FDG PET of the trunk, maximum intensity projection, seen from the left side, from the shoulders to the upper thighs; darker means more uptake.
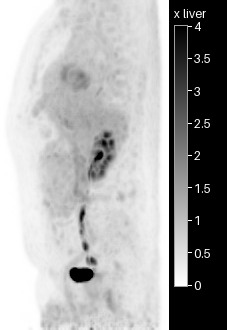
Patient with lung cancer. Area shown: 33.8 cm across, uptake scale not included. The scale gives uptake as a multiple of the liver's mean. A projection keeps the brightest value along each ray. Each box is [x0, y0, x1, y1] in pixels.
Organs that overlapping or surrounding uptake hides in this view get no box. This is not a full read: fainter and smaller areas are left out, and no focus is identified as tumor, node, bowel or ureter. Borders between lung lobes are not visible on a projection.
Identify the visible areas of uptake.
Heart, [38, 57, 103, 103], peak uptake 2.0 times the liver's mean. The liver is at [30, 78, 131, 183], projected value about 1.2 x the liver's mean. Urinary bladder [67, 267, 100, 285]: peak above 4 times the liver's mean, the top of the scale. The kidney region is at [81, 127, 120, 185], peak above 4 times the liver's mean, the top of the scale.
There is a focus of increased uptake at the level of the chest (peak uptake 2.2 times the liver's mean), at [79, 72, 84, 77].
Further increased uptake at [78, 207, 85, 223], [82, 242, 88, 250] and [90, 257, 96, 265] (highest among them: peak above 4 times the liver's mean, the top of the scale) lies outside the named organs, though on this projection it may overlap them.